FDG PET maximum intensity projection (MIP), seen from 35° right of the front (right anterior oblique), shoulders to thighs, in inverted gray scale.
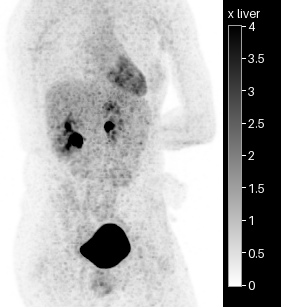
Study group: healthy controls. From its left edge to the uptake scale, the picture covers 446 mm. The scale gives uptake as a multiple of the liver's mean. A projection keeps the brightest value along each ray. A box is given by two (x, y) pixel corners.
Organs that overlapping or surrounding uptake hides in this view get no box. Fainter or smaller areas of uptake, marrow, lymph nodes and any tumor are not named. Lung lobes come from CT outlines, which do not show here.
Visible uptake, head to foot:
- Heart: (89, 39)-(148, 98); peak uptake 3.4 times the liver's mean
- Left kidney: (98, 96)-(128, 154); peak above 4 times the liver's mean, the top of the scale
- Right kidney: (50, 106)-(90, 165); peak above 4 times the liver's mean, the top of the scale
- Urinary bladder: (78, 229)-(132, 270); peak above 4 times the liver's mean, the top of the scale
Further areas of uptake project over the abdomen or pelvis at (88, 223)-(126, 239); peak above 4 times the liver's mean, the top of the scale.